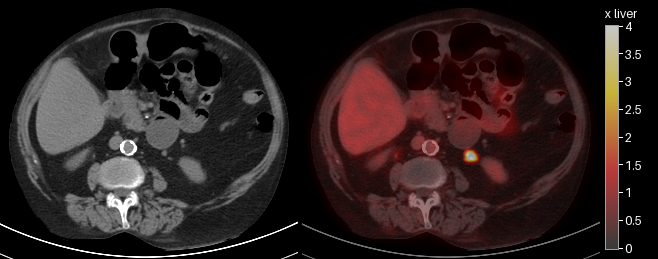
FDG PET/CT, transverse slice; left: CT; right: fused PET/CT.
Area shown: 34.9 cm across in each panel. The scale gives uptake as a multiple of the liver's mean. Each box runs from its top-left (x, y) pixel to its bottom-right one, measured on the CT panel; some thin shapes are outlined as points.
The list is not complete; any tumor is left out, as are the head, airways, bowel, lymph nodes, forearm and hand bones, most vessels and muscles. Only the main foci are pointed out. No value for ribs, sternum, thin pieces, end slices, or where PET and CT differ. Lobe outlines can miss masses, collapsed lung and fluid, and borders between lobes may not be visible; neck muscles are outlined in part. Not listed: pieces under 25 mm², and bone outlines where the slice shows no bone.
The slice passes through the abdomen.
Structures:
- Left kidney: (179, 157) to (205, 181)
- Right kidney: (66, 149) to (88, 170)
- Liver: (35, 58) to (106, 153); here 1.1 times the whole liver's mean
- Pancreas: (123, 91) to (143, 130); mean uptake 0.6 times the liver's
- Stomach: (108, 22) to (201, 60); mean uptake 0.2 times the liver's
- Aorta: (120, 140) to (136, 155)
- Inferior vena cava: (108, 135) to (122, 148)
- Left deep back muscles: (130, 203) to (179, 233); mean uptake 0.3 times the liver's
- Right deep back muscles: (70, 205) to (119, 230); mean uptake 0.4 times the liver's
- Left psoas: (151, 170) to (164, 191)
- Right psoas: (87, 164) to (97, 188)
- Vertebrae (parts of two levels): (125, 179) to (141, 186) and (130, 192) to (138, 204) and (106, 194) to (112, 206) and (111, 198) to (133, 228)
There is increased uptake at (163, 150) to (175, 161) (peak above 4 times the liver's mean, the top of the scale).